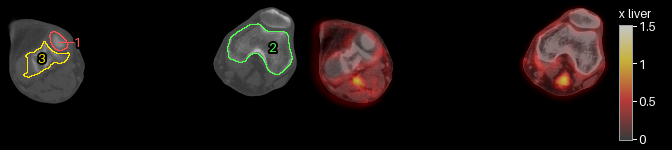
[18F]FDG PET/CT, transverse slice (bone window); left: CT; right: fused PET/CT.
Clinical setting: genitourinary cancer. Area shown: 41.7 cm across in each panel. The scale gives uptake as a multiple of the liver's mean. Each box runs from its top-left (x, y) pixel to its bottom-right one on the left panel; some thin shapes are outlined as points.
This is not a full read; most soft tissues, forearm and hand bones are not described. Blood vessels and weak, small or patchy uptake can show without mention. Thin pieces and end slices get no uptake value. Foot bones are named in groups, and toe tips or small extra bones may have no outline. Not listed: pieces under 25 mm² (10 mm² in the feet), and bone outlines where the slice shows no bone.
Level of the knees.
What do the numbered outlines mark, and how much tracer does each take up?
1: right femur
2: left femur, mean uptake 0.1 times the liver's
3: right tibia, mean uptake 0.1 times the liver's
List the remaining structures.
Left patella: (260, 9) to (290, 27); mean uptake 0.1 times the liver's